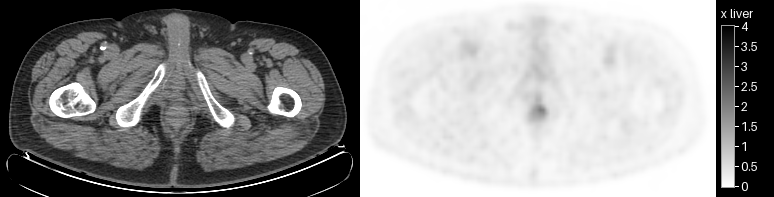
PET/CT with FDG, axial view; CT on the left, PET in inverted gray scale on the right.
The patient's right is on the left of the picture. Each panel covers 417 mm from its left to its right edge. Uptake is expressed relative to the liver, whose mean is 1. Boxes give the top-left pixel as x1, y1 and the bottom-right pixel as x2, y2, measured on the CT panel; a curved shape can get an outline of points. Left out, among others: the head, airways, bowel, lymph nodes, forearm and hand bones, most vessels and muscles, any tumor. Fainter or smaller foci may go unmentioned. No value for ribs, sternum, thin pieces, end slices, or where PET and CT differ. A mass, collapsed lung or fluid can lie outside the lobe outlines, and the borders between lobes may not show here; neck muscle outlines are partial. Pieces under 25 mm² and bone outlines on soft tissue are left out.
Pelvic level.
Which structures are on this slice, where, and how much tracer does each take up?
Left gluteus maximus x1=199 y1=125 x2=309 y2=169: about 0.3 x liver. The right gluteus maximus is at x1=38 y1=120 x2=157 y2=167, about 0.3 x liver. The right iliopsoas muscle is at x1=78 y1=68 x2=90 y2=85. Left ischiopubic ramus and ischium, outline 196,71 204,77 213,98 232,115 233,121 229,127 222,126 214,118 196,80, about 0.2 x liver. Right ischiopubic ramus and ischium outline 160,65 164,66 164,74 144,101 137,122 122,127 116,118 118,109 143,92: about 0.2 x liver. The left femur is at x1=268 y1=86 x2=301 y2=116, about 0.2 x liver. The right femur is at x1=49 y1=83 x2=94 y2=117, about 0.3 x liver.